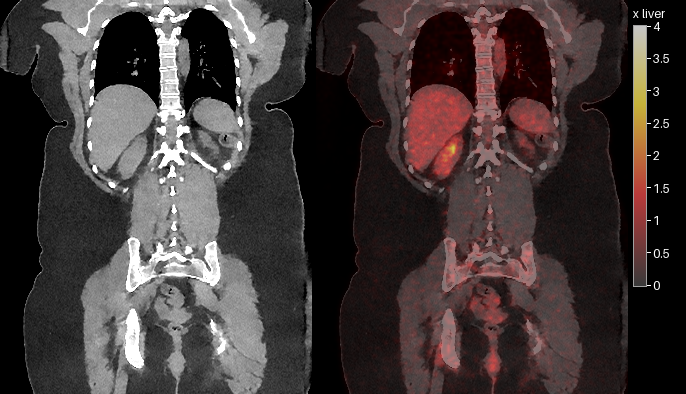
18F-FDG PET/CT, coronal view; left: CT; right: fused PET/CT.
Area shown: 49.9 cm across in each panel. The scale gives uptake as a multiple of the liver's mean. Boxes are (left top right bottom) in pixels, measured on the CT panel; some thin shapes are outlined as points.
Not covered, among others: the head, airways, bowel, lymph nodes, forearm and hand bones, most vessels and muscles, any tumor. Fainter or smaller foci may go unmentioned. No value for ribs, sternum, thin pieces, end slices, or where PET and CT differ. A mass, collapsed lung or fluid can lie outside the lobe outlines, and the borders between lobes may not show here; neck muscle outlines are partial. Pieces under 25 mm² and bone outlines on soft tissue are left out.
The plane lies in the back part of the trunk.
Structures:
- Left kidney: (198 130 217 149)
- Right kidney: (117 136 146 177); mean uptake 1.4 times the liver's
- Liver: (90 84 155 169); here 1.0 times the whole liver's mean
- Left lower lobe: (182 24 235 110); mean uptake 0.3 times the liver's
- Right lower lobe: (94 30 159 104); mean uptake 0.3 times the liver's
- Left upper lobe: (185 8 226 34); mean uptake 0.3 times the liver's
- Right upper lobe: (98 11 153 49); mean uptake 0.2 times the liver's
- Spleen: (193 98 235 132); mean uptake 0.7 times the liver's
- Aorta: (178 38 190 75); mean uptake 0.8 times the liver's
- Left deep back muscles: (175 159 215 248) and (169 0 184 12); mean uptake 0.2 times the liver's
- Right deep back muscles: (130 170 171 248) and (144 0 162 13); mean uptake 0.2 times the liver's
- Left gluteus maximus: (221 256 263 393); mean uptake 0.2 times the liver's
- Right gluteus maximus: (82 270 111 393); mean uptake 0.2 times the liver's
- Left gluteus medius: (220 251 222 258)
- Right gluteus medius: (108 243 128 295); mean uptake 0.2 times the liver's
- Left ilium: (205 240 219 284); mean uptake 0.6 times the liver's
- Left ischium: outline 211,319 213,321 216,332 221,335 224,340 224,348 221,353 217,354 217,349 220,344 219,335 213,332 210,327
- Right hip bone: (124 308 142 367); mean uptake 0.5 times the liver's
- Right ilium: (126 236 141 290); mean uptake 0.5 times the liver's
- Sacrum: (159 256 206 280) and outline 156,251 161,255 174,251 184,256 185,259 182,260 174,254 165,259 158,259 153,266 153,275 143,282 138,268 148,264 151,254; mean uptake 0.5 times the liver's
- Left scapula: outline 227,0 231,0 234,7 242,14 244,23 248,30 254,34 254,40 252,42 250,42 248,38 244,28 243,20 240,19 236,10 232,8
- Right scapula: outline 96,0 104,0 101,0 90,11 87,29 85,33 82,34 77,30 77,28 87,23 89,10 93,7
- Vertebrae (parts of 17 levels): (164 0 167 2) and (147 3 150 7) and (158 6 174 15) and (170 13 182 20) and (155 16 163 22) and (158 28 176 40) and (159 43 174 54) and (160 55 176 68) and (160 69 177 79) and (160 81 179 94) and (160 95 181 108) and (160 110 179 120) and (161 125 165 133) and (177 125 181 135) and (160 140 186 164) and (158 158 164 167) and (180 159 183 164) and (168 165 174 177) and (159 178 163 182) and (170 185 174 194) and (171 204 174 212) and (171 223 174 229) and (170 238 174 244) and (159 244 163 252) and (185 246 187 252); mean uptake 0.7 times the liver's
- Right ribs: (127 3 135 5) and (149 18 153 20) and (101 20 107 27) and (155 28 158 34) and (93 40 98 49) and (91 60 95 70) and (90 80 93 89) and (89 96 92 105) and (87 118 90 127) and (157 128 159 132) and (87 141 90 149) and (152 151 157 158) and (93 165 96 172) and (108 183 114 187) and (122 188 126 192)
- Left ribs: (205 5 217 10) and (180 13 187 19) and (224 21 231 28) and (176 26 180 34) and (230 40 235 48) and (235 59 238 67) and (236 78 239 85) and (236 96 239 105) and (182 111 184 115) and (238 116 241 127) and (183 125 188 132) and (237 143 241 150) and (191 153 215 172) and (223 163 229 169)
Increased uptake in or close to the right kidney lies at (132 144 139 153); peak uptake 3.1 times the liver's mean.